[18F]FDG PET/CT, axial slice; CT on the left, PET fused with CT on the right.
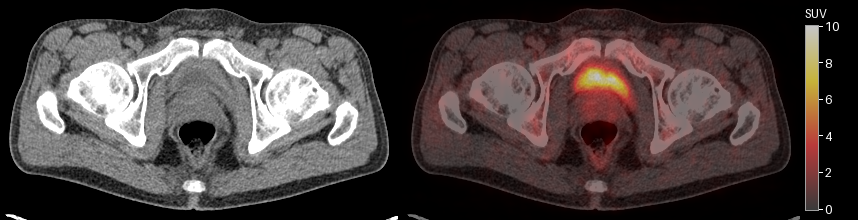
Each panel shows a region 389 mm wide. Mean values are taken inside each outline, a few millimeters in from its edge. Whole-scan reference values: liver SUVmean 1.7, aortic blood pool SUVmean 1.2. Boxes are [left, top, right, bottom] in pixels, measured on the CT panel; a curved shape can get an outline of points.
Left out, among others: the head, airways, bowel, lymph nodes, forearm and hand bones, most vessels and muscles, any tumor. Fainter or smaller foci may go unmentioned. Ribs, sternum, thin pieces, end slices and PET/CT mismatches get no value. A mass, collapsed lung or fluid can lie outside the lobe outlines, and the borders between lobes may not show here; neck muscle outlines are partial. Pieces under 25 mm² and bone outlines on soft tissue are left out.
The slice passes through the pelvis.
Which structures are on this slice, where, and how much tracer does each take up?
Urinary bladder, [168, 57, 231, 99], peak over SUV 10, where the scale ends. Left femoral artery at [269, 38, 277, 46]. The right femoral artery is at [124, 37, 132, 45]. The left femoral vein is at [260, 38, 268, 50]. Right femoral vein: [132, 40, 143, 50]. The left gluteus maximus is at [215, 135, 371, 193], SUVmean about 0.5. Right gluteus maximus outline 30,126 44,134 69,135 103,144 130,160 165,172 171,180 171,187 165,193 156,193 85,165 36,162 26,156 23,148 24,134: SUVmean about 0.5. The right gluteus medius is at [33, 80, 38, 91]. Left iliopsoas, [276, 38, 316, 66], SUVmean about 0.7. Right iliopsoas [84, 32, 122, 54]: SUVmean about 0.5. Left acetabulum, ischium and pubic bone, outline 213,40 229,41 241,55 271,69 271,76 264,77 260,84 259,97 267,109 269,107 288,121 289,130 257,153 249,151 253,126 249,83 203,56 204,44, SUVmean about 1.3. The right acetabulum, ischium and pubic bone are at outline 176,38 195,41 197,54 178,63 169,73 155,74 148,81 143,115 145,142 142,147 135,147 107,125 107,115 122,111 134,103 140,93 135,75 127,70 127,63 157,54, SUVmean about 1.4. The coccyx or lowest sacrum is at [184, 180, 202, 191]. The left femur is at [266, 68, 329, 124] and [329, 102, 357, 144], SUVmean about 0.5. The right femur is at [67, 61, 132, 117] and [37, 91, 63, 132], SUVmean about 0.5.